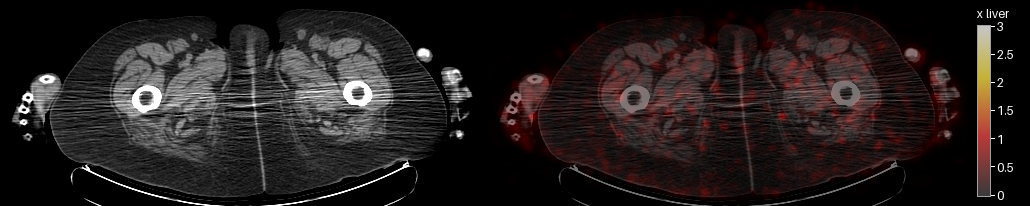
FDG PET/CT, axial view; CT on the left, PET fused with CT on the right.
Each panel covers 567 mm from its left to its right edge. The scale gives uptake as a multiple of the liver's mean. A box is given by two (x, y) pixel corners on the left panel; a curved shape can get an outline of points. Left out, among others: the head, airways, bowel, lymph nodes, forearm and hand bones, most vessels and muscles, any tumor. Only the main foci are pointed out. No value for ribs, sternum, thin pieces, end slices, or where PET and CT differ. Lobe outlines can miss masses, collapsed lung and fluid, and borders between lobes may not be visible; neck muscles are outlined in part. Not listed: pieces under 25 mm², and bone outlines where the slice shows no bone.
Upper thighs.
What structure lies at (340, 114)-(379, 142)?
Left gluteus maximus, mean uptake 0.2 times the liver's.
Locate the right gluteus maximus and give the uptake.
At (130, 122)-(200, 159); mean uptake 0.1 times the liver's.
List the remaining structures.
Left femur: (343, 81)-(371, 106); mean uptake 0.1 times the liver's
Right femur: (132, 85)-(161, 112); mean uptake 0.1 times the liver's